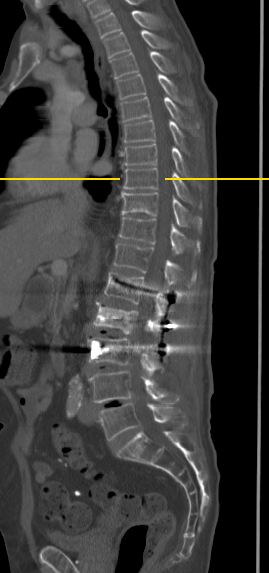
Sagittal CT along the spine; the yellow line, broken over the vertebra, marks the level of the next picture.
Level: T9.
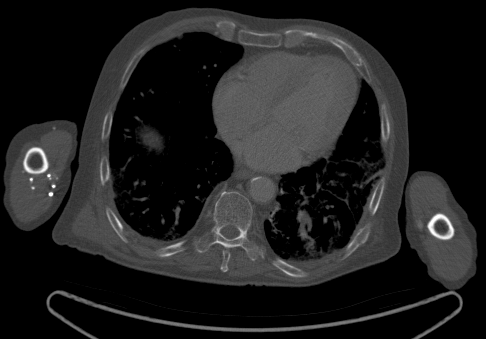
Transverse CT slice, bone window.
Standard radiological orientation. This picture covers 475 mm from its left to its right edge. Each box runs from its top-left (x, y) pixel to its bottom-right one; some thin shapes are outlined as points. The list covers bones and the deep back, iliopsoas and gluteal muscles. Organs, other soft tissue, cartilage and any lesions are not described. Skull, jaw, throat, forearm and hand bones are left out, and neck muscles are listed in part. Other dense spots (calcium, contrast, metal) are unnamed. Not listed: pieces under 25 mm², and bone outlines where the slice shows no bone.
[{"structure": "part of T8", "location": "(221, 251) to (230, 271)"}, {"structure": "T9 vertebra", "location": "(195, 191) to (260, 259)"}, {"structure": "left 5th rib", "location": "(352, 53) to (369, 81)"}, {"structure": "left 6th rib", "location": "(381, 106) to (388, 140)"}, {"structure": "left 7th rib", "location": "(369, 179) to (383, 213)"}, {"structure": "left 8th rib", "location": "(343, 226) to (369, 257)"}, {"structure": "left 9th rib", "location": "outline (262, 245) (277, 259) (301, 270) (304, 274) (302, 276) (292, 275) (280, 269) (267, 257) (261, 255)"}, {"structure": "right 5th rib", "location": "(121, 51) to (143, 87)"}, {"structure": "right 6th rib", "location": "(102, 113) to (111, 138)"}, {"structure": "right 7th rib", "location": "(100, 157) to (108, 183)"}, {"structure": "right 8th rib", "location": "(107, 209) to (126, 241)"}, {"structure": "right 9th rib", "location": "(158, 242) to (182, 256)"}, {"structure": "sternum", "location": "(238, 30) to (281, 46)"}, {"structure": "left humerus", "location": "(427, 213) to (454, 240)"}, {"structure": "right humerus", "location": "(23, 146) to (48, 176)"}, {"structure": "left deep back muscles", "location": "(231, 252) to (268, 274)"}, {"structure": "right deep back muscles", "location": "(181, 248) to (220, 267)"}]